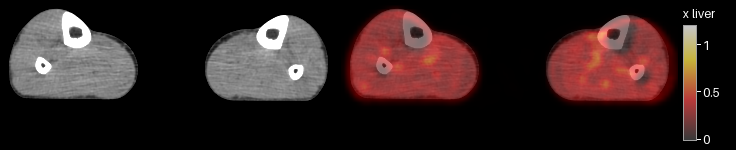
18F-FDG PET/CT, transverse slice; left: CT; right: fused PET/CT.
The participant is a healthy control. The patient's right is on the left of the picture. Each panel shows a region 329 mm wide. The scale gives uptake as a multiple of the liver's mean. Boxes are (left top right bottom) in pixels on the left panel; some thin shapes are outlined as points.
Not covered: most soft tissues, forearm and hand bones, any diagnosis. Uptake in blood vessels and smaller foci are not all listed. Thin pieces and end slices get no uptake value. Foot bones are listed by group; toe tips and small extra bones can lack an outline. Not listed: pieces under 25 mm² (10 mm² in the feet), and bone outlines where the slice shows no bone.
The slice passes through the lower legs.
| Structure | Location | Uptake |
|---|---|---|
| left fibula | (289 64 303 79) | - |
| right fibula | (35 57 50 73) | - |
| left tibia | (256 15 288 49) | mean uptake 0.2 times the liver's |
| right tibia | (61 12 90 48) | mean uptake 0.1 times the liver's |